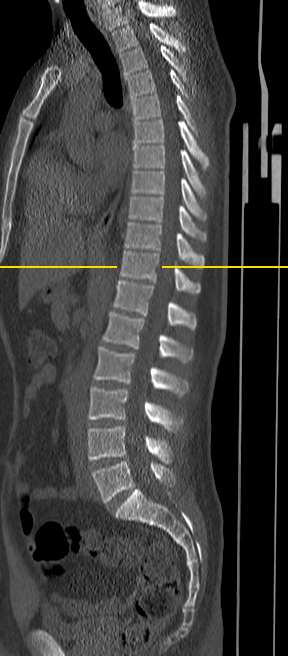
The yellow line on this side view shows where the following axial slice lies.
The slice is at T11.
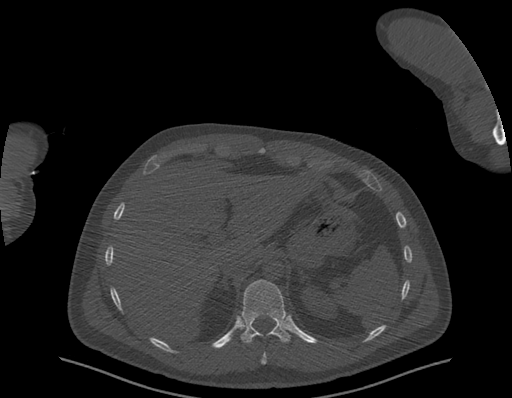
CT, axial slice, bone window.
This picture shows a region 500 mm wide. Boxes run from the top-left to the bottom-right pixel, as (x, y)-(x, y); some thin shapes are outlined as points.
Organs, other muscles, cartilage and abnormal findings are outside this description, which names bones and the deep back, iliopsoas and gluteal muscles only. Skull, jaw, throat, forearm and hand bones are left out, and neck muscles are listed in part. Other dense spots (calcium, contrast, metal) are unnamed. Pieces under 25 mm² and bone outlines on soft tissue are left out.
| Structure | Location |
|---|---|
| part of T10 | (261, 352)-(267, 363) |
| T11 vertebra | (241, 279)-(290, 342) |
| left 6th rib | (363, 172)-(380, 191) |
| left 7th rib | (397, 212)-(405, 228) |
| left 8th rib | (405, 246)-(411, 261) |
| left 9th rib | (401, 281)-(408, 300) |
| left 10th rib | (363, 326)-(385, 342) |
| left 11th rib | (284, 315)-(316, 342) |
| right 6th rib | (143, 155)-(159, 174) |
| right 7th rib | (114, 204)-(123, 220) |
| right 8th rib | (106, 247)-(113, 265) |
| right 9th rib | (111, 289)-(122, 312) |
| right 10th rib | (151, 338)-(179, 352) |
| right 11th rib | (214, 317)-(244, 347) |
| left humerus | (492, 117)-(505, 145) |
| left deep back muscles | (269, 341)-(340, 368) |
| right deep back muscles | (192, 343)-(259, 369) |